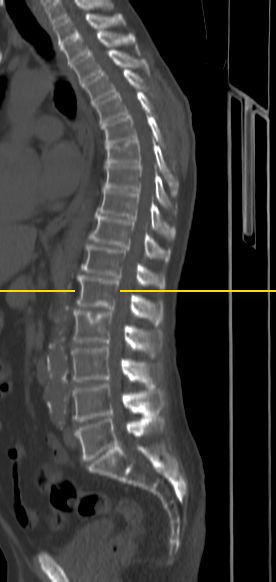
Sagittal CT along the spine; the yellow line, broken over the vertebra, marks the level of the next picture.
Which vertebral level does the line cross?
The line crosses the L1 vertebral body.
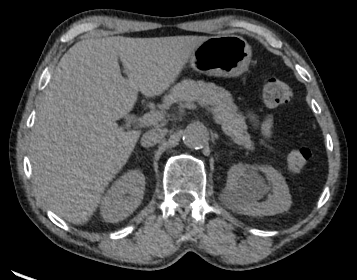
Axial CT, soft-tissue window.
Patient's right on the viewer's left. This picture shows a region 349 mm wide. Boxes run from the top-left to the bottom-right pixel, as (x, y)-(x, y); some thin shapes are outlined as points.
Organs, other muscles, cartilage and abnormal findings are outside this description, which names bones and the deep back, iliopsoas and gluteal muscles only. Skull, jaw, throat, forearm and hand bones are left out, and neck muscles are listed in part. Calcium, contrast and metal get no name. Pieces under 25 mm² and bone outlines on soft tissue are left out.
[{"structure": "L1 vertebra", "location": "(160, 155)-(215, 221)"}, {"structure": "left 8th rib", "location": "(297, 66)-(310, 80)"}, {"structure": "left 9th rib", "location": "(312, 100)-(320, 113)"}, {"structure": "left 10th rib", "location": "(327, 136)-(332, 149)"}, {"structure": "left 11th rib", "location": "(318, 188)-(329, 207)"}, {"structure": "left 12th rib", "location": "(250, 230)-(275, 235)"}, {"structure": "right 8th rib", "location": "(39, 70)-(48, 88)"}, {"structure": "right 9th rib", "location": "(27, 112)-(34, 126)"}, {"structure": "right 10th rib", "location": "(24, 158)-(30, 176)"}, {"structure": "right 11th rib", "location": "(48, 212)-(67, 229)"}, {"structure": "right 12th rib", "location": "(110, 227)-(132, 238)"}, {"structure": "left deep back muscles", "location": "(192, 218)-(263, 260)"}, {"structure": "right deep back muscles", "location": "(105, 219)-(178, 258)"}]